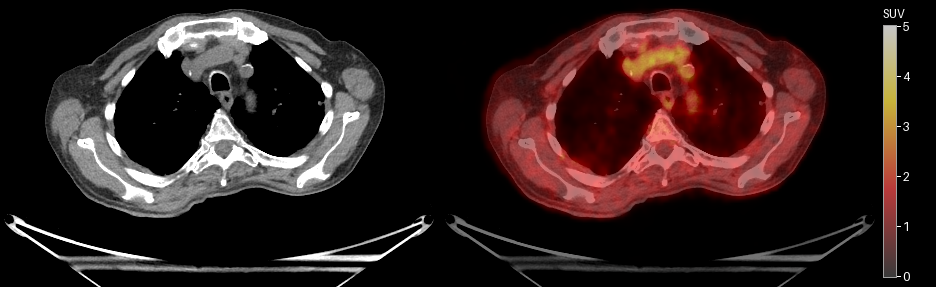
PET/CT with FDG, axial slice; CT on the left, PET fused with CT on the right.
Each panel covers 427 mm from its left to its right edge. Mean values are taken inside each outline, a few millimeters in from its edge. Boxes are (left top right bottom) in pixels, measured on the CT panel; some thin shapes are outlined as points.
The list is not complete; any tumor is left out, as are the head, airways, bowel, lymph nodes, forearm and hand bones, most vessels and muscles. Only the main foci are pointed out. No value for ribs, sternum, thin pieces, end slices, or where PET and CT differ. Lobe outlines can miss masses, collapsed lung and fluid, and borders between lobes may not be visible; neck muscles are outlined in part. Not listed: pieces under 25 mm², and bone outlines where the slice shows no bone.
Chest.
Left lower lobe: (251 137 293 156). Right lower lobe: outline 195,147 193,153 173,172 157,173 144,166 155,160 174,159. Left upper lobe (232 42 323 150): SUVmean 0.7. Right upper lobe (115 53 219 164): SUVmean 0.6. The left deep back muscles are at (229 162 253 181), SUVmean 1.4. Right deep back muscles, (192 166 219 186), SUVmean 1.4. The right clavicle is at (190 41 197 46). Left scapula at outline 355,111 357,117 345,125 340,141 325,159 323,170 327,176 310,178 299,186 297,179 301,173 315,165 339,139 344,113. Right scapula: outline 86,138 92,140 97,158 106,168 129,184 150,192 152,200 147,201 141,195 124,197 123,184 100,166 90,149 78,144 79,139. Sternum at (184 18 236 38). Vertebrae (parts of two levels), (206 112 239 141) and outline 235,146 244,154 251,155 256,164 250,165 234,158 228,163 214,162 199,172 194,172 197,163 211,148 224,160 and (221 176 225 184), SUVmean 1.9. The right ribs are at (157 34 177 56) and (122 71 133 86) and (106 105 114 120) and (108 135 120 156) and (184 139 207 170) and (130 171 175 186). Left ribs: (249 28 267 44) and (297 59 311 72) and (322 84 331 97) and (319 113 331 134) and outline 239,137 246,144 271,156 301,157 303,160 295,167 263,164 239,143.